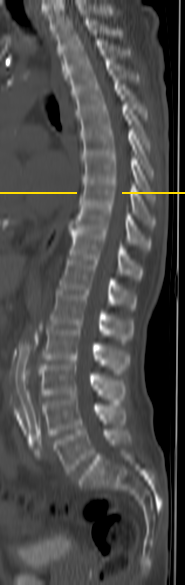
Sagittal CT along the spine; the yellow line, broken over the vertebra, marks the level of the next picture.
Level: T9.
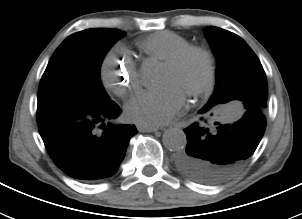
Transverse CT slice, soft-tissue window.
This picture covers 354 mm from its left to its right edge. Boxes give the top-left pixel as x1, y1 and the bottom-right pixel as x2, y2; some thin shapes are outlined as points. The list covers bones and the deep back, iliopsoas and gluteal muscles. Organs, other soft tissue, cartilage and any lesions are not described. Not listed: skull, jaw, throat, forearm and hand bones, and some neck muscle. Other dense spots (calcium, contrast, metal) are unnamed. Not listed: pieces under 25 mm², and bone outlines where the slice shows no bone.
Structures:
Part of T8: x1=147 y1=186 x2=151 y2=195
T9 vertebra: x1=121 y1=137 x2=178 y2=189
Left 5th rib: x1=224 y1=22 x2=243 y2=36
Left 6th rib: x1=260 y1=56 x2=271 y2=76
Left 7th rib: x1=269 y1=97 x2=276 y2=118
Left 8th rib: x1=252 y1=139 x2=266 y2=163
Left 9th rib: x1=186 y1=182 x2=221 y2=194
Right 5th rib: x1=66 y1=26 x2=75 y2=33
Right 6th rib: x1=36 y1=60 x2=46 y2=79
Right 7th rib: x1=30 y1=96 x2=36 y2=116
Right 8th rib: x1=34 y1=133 x2=44 y2=153
Right 9th rib: x1=65 y1=180 x2=108 y2=193
Sternum: x1=138 y1=18 x2=164 y2=29
Left deep back muscles: x1=155 y1=184 x2=191 y2=201
Right deep back muscles: x1=110 y1=185 x2=146 y2=201